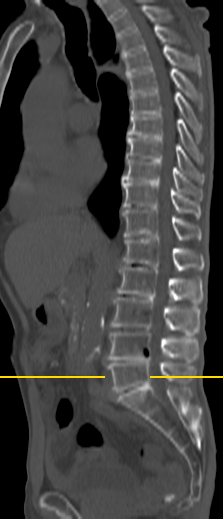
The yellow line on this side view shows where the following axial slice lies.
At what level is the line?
The line crosses the L5 vertebral body.
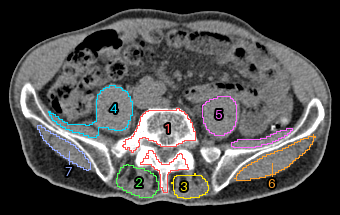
Transverse CT slice, soft-tissue window.
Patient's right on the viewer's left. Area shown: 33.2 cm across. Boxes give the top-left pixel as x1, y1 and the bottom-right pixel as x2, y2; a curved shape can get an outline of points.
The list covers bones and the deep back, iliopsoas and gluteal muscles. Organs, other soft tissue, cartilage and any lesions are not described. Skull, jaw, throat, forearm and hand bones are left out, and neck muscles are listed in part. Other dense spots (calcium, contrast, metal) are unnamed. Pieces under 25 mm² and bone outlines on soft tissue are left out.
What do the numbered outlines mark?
1: L5
2: right paraspinal muscles
3: left paraspinal muscles
4: right iliopsoas muscle
5: left psoas and iliacus
6: left gluteus medius
7: right gluteus medius
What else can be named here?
Left iliac bone: outline 313,98 321,102 324,111 313,132 259,153 243,163 225,186 216,192 214,190 214,170 226,150 255,150 285,138 299,126
Right iliac bone: outline 26,82 30,82 38,103 54,124 105,145 113,167 110,180 105,181 97,174 91,159 73,141 41,121 26,117 20,104 20,93
Sacrum: x1=200 y1=147 x2=219 y2=161 and x1=117 y1=150 x2=124 y2=155